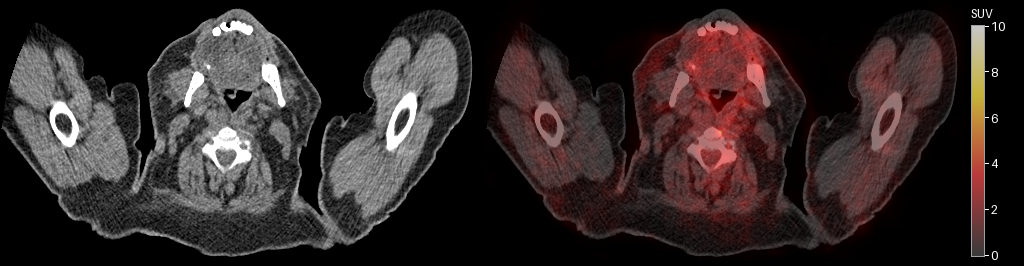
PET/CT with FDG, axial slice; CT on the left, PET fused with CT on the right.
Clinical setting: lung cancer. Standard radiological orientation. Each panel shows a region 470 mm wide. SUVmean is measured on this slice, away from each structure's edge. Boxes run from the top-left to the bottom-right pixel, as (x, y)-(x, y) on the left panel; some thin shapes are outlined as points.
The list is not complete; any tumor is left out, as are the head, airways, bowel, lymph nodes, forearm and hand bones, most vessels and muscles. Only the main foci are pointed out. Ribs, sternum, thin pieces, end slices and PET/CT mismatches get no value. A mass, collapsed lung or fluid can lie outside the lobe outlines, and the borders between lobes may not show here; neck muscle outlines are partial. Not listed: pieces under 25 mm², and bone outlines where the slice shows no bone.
Level of the upper cervical spine.
[{"structure": "left humerus", "location": "(386, 91)-(416, 151)", "uptake": "SUVmean 1.1"}, {"structure": "right humerus", "location": "(50, 102)-(78, 147)", "uptake": "SUVmean 1.2"}, {"structure": "cervical vertebrae (parts of two levels)", "location": "(220, 128)-(236, 137) and (203, 137)-(250, 170)"}]
There is a focus of increased uptake at the level of the upper neck, over 4 cm in front of the spine, left of the midline (peak SUV 4.0 in this picture), at (263, 52)-(276, 75). Focal uptake at the level of the upper neck, over 4 cm in front of the spine, left of the midline, at (260, 32)-(267, 41): peak SUV 3.9 in this picture. There is a focus of increased uptake at the level of the upper neck, over 4 cm in front of the spine (peak SUV 3.5 in this picture), at (203, 64)-(210, 70). There is a focus of increased uptake at the level of the upper neck, over 4 cm in front of the spine, near the midline (peak SUV 3.4 in this picture), at (218, 31)-(232, 41). A focus of increased uptake lies at the level of the upper neck, left of the midline, in front of the spine, at (241, 117)-(247, 123); peak SUV 3.3 in this picture.